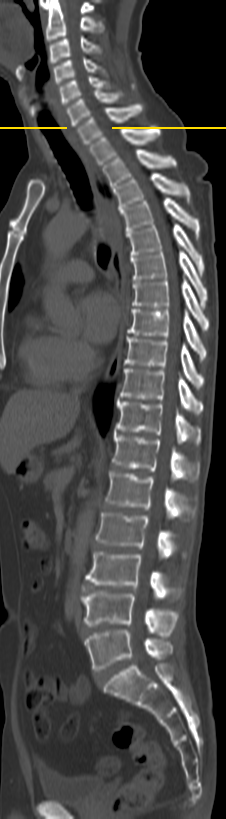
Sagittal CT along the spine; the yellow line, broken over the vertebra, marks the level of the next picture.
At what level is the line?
The slice is at C7.
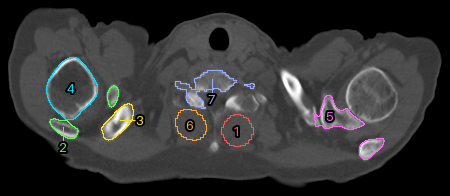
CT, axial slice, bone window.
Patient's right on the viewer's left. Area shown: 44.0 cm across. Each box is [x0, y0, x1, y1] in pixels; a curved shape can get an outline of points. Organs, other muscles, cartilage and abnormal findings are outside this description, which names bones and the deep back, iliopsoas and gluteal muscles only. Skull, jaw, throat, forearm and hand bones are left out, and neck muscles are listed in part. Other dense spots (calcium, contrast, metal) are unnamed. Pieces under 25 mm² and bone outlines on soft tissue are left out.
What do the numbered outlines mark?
1: left deep back muscles (part)
2: right scapula
3: right clavicle
4: right humerus
5: left scapula
6: right deep back muscles (part)
7: C7 vertebra
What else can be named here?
Part of T1: [226, 94, 257, 111] and [210, 141, 217, 149] and [174, 98, 180, 105]
Left 1st rib: [255, 93, 265, 101]
Left clavicle: outline 281,69 290,72 298,81 303,104 314,112 314,125 306,122 288,93 280,74
Left humerus: [345, 66, 397, 123]